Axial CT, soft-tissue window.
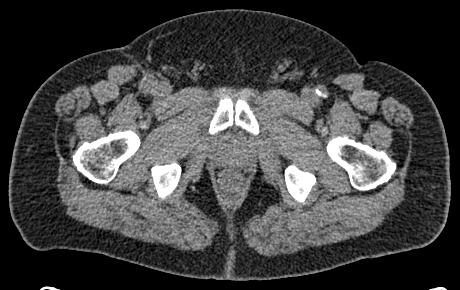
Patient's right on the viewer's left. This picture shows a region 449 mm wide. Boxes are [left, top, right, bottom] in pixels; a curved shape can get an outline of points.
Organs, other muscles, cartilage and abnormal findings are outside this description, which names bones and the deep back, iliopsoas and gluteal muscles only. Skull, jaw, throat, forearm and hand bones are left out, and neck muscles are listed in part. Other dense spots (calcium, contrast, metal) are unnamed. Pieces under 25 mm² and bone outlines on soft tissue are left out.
The slice passes through the pelvis.
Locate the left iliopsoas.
At [330, 102, 360, 133].
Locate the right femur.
At [73, 130, 139, 183].
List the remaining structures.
Right ischium: [151, 163, 180, 198]
Right iliopsoas: [111, 96, 140, 124]
Left ischium: [285, 165, 315, 202]
Right gluteus maximus: [64, 180, 212, 247]
Left femur: [327, 137, 394, 189]
Left gluteus maximus: [248, 186, 400, 253]
Right pubic body: [210, 97, 232, 133]
Left pubic bone: [236, 99, 258, 135]